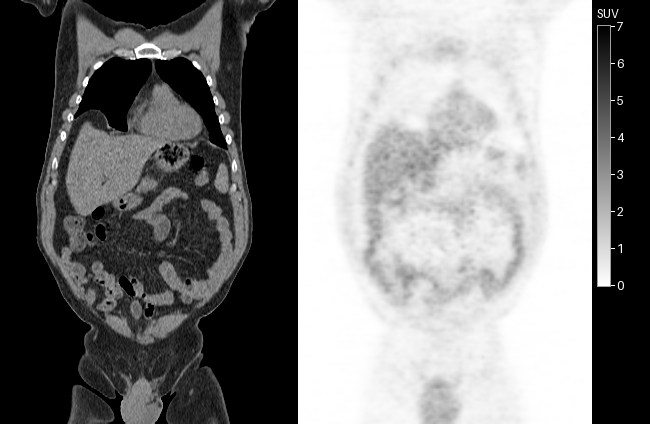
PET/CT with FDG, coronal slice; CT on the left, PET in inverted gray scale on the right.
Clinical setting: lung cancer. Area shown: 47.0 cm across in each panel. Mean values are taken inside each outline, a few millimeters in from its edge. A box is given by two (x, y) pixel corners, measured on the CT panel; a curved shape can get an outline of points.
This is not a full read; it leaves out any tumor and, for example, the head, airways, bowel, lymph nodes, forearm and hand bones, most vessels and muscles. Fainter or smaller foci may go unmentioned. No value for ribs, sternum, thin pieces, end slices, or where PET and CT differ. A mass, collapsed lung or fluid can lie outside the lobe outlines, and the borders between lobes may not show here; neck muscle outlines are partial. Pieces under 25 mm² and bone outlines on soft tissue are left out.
The plane lies in the front part of the trunk.
| Structure | Location | Uptake |
|---|---|---|
| liver | (65, 122)-(166, 215) | mean SUV 2.1 |
| middle lobe of the right lung | (75, 92)-(133, 130) | mean SUV 0.4 |
| upper lobe of the left lung | outline (176, 58) (184, 58) (205, 79) (225, 147) (219, 143) (211, 142) (203, 116) (186, 98) (177, 93) (169, 83) (165, 82) (157, 72) (157, 60) (170, 62) | mean SUV 0.4 |
| upper lobe of the right lung | (85, 58)-(150, 95) | mean SUV 0.3 |
| pancreas | (136, 176)-(156, 192) | mean SUV 0.7 |
| spleen | (215, 163)-(227, 192) | - |
| stomach with its contents | (154, 143)-(188, 170) and (112, 193)-(141, 209) | mean SUV 0.9 |
| heart muscle | (166, 103)-(202, 140) | mean SUV 1.3 |
| left ventricle | (174, 109)-(197, 134) | mean SUV 1.6 |
| right ventricle | (135, 84)-(179, 140) | mean SUV 1.5 |
| sternum | (134, 43)-(161, 57) | - |
| right ribs | (93, 62)-(101, 68) and (83, 77)-(87, 85) and (77, 96)-(80, 102) and (67, 114)-(72, 121) and (60, 133)-(64, 140) and (52, 158)-(56, 166) | - |
| left ribs | (192, 62)-(198, 68) and (206, 77)-(211, 85) and (213, 98)-(217, 104) and (218, 114)-(222, 123) and (226, 135)-(230, 143) and (232, 161)-(235, 170) | - |